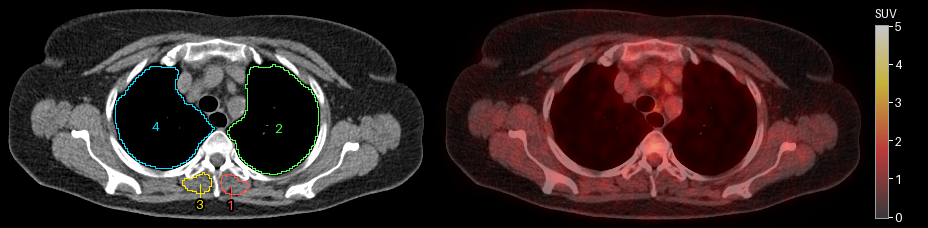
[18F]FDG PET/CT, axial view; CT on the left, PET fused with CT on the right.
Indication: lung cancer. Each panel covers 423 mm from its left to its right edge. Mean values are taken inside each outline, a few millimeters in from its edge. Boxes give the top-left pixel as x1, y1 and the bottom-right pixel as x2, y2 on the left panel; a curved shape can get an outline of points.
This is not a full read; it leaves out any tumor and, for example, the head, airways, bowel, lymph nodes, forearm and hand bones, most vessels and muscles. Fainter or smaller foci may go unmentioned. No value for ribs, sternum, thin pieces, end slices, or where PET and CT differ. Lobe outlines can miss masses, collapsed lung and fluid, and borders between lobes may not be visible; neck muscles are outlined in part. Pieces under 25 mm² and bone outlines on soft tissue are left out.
Thoracic level.
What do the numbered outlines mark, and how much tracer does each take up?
1: left deep back muscles, SUVmean 0.7
2: left upper lobe, SUVmean 0.5
3: right deep back muscles, SUVmean 0.9
4: right upper lobe, SUVmean 0.5
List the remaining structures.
Left scapula: outline 348,142 356,143 358,147 348,150 336,168 314,182 312,196 286,194 291,186 309,181 333,168
Right scapula: outline 73,130 85,130 92,153 103,163 133,178 139,191 120,183 108,192 105,169 91,156 86,142 72,135
Sternum: x1=189 y1=39 x2=242 y2=59
Vertebrae (parts of two levels): x1=202 y1=130 x2=231 y2=153 and x1=221 y1=155 x2=248 y2=179 and x1=185 y1=157 x2=214 y2=177 and x1=213 y1=175 x2=218 y2=194
Right ribs: x1=161 y1=44 x2=190 y2=65 and x1=127 y1=61 x2=144 y2=83 and x1=107 y1=89 x2=115 y2=119 and outline 112,138 128,157 156,174 186,164 200,149 202,156 185,173 150,176 127,165 116,151
Left ribs: x1=252 y1=51 x2=260 y2=63 and x1=278 y1=57 x2=298 y2=76 and x1=310 y1=80 x2=323 y2=103 and x1=302 y1=124 x2=325 y2=168 and x1=232 y1=151 x2=274 y2=180